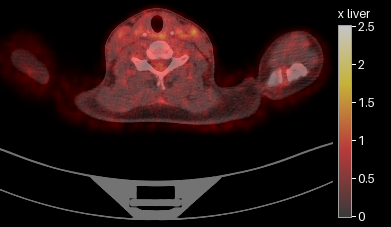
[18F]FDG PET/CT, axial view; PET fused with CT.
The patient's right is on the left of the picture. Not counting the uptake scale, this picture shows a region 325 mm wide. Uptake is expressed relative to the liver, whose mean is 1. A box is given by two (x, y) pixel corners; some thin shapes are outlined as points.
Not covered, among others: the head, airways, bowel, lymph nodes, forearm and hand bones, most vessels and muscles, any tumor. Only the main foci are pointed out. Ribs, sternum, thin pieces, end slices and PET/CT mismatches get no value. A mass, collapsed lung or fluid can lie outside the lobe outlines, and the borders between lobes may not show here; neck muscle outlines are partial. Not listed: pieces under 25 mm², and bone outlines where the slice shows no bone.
Level of the lower cervical spine.
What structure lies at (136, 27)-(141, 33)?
Right thyroid lobe.
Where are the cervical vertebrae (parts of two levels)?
At (150, 41)-(167, 47) and outline (170, 50) (173, 58) (179, 58) (183, 54) (189, 57) (161, 78) (149, 69) (137, 67) (131, 60) (131, 58) (140, 61) (146, 59) (154, 70) (161, 73) (173, 61) (172, 57) (162, 57) and (147, 50)-(155, 58).
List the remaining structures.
Left deep back muscles (part): (171, 85)-(179, 95)
Left scapula: (286, 63)-(306, 80)
Left clavicle: (268, 70)-(281, 84)
Right deep back muscles (part): (136, 85)-(150, 97)